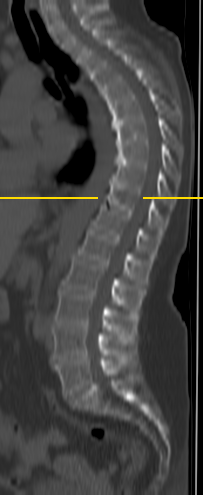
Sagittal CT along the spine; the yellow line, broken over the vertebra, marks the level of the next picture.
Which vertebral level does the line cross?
The slice is at T11.
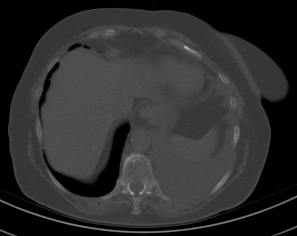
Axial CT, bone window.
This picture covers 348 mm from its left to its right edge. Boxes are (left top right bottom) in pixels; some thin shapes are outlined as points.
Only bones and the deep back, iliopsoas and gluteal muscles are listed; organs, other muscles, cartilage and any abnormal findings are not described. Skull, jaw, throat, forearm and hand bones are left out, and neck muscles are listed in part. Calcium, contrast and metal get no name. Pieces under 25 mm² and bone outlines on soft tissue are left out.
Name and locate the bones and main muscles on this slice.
Structures:
Part of T10: (132 198 141 213)
T11 vertebra: (121 155 153 194)
Left 7th rib: (219 74 227 83)
Left 8th rib: (230 98 235 108)
Left 9th rib: (233 126 238 145)
Left 10th rib: (211 173 229 194)
Left 11th rib: (153 181 167 199)
Right 7th rib: (48 59 57 70)
Right 8th rib: (36 88 41 99)
Right 9th rib: (36 121 41 141)
Right 10th rib: (48 171 65 192)
Right 11th rib: (103 179 122 198)
Left deep back muscles: (141 199 173 214)
Right deep back muscles: (89 199 130 212)